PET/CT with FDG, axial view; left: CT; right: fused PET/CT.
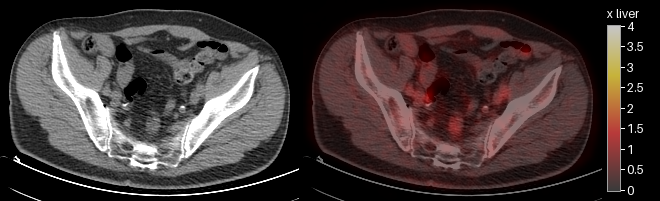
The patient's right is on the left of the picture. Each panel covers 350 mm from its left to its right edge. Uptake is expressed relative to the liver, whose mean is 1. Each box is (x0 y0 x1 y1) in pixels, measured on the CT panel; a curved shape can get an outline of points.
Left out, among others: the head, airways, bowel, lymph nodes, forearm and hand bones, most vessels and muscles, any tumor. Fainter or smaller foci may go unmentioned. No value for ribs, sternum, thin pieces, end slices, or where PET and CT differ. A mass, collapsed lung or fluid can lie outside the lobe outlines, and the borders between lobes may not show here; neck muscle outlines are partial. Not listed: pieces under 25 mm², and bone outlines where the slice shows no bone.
The slice passes through the pelvis.
Left iliac artery: (196 83 202 93). Right iliac artery at (103 86 110 95). The left iliac vein is at (189 91 199 103). Right iliac vein: (111 91 120 100). Left gluteus maximus, (180 139 255 172), mean uptake 0.3 times the liver's. Right gluteus maximus, (41 118 110 166), mean uptake 0.3 times the liver's. Left gluteus medius (215 78 282 140): mean uptake 0.3 times the liver's. Right gluteus medius outline 27,54 33,57 38,80 56,100 80,119 79,127 53,117 38,117 25,108 17,88 17,70: mean uptake 0.4 times the liver's. The left gluteus minimus is at outline 266,70 271,72 273,79 261,101 236,118 226,120 227,116 250,99 256,89 258,76, mean uptake 0.2 times the liver's. Right gluteus minimus, outline 46,39 49,41 50,73 70,99 71,106 59,99 38,75 36,54 41,42, mean uptake 0.4 times the liver's. Left iliopsoas, (203 55 256 97), mean uptake 0.3 times the liver's. Right iliopsoas, (64 43 109 90), mean uptake 0.4 times the liver's. Left ilium outline 254,68 257,68 257,72 248,100 226,116 194,151 185,156 185,139 193,120 209,101 226,93: mean uptake 0.4 times the liver's. Right ilium, outline 55,32 70,73 81,85 96,93 105,110 107,138 103,150 91,139 74,101 53,78, mean uptake 0.5 times the liver's. Sacrum outline 106,111 116,129 129,140 119,145 127,152 133,150 134,144 143,144 153,146 158,157 167,156 172,150 171,143 174,138 188,125 183,140 183,156 175,166 158,163 154,168 132,165 128,158 110,156: mean uptake 0.3 times the liver's.